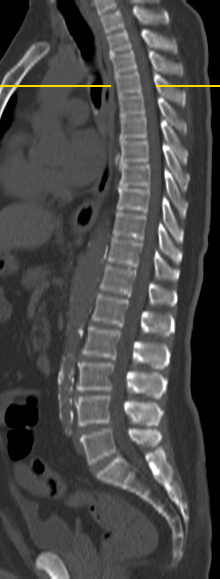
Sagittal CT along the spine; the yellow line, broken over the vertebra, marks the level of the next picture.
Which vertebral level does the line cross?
Level: T4.
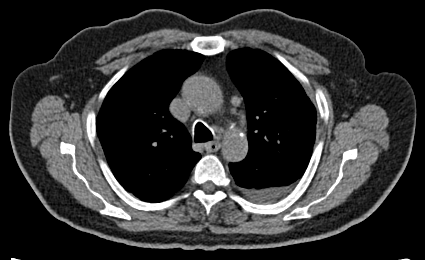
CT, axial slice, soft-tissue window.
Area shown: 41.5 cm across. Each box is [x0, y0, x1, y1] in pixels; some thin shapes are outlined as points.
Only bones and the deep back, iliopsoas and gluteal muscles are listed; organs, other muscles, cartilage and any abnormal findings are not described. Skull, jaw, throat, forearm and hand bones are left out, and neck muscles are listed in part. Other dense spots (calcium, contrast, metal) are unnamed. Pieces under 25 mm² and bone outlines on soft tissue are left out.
T4 vertebra at [195, 155, 225, 184] and [193, 192, 225, 212]. The left 3rd rib is at [278, 56, 308, 83]. The left 4th rib is at [316, 92, 328, 120]. Left 5th rib at outline 320,144 319,160 306,188 282,211 250,211 233,197 255,205 282,201 300,183. The right 3rd rib is at [99, 68, 123, 98]. The right 4th rib is at [87, 113, 94, 146]. The right 5th rib is at outline 101,164 105,164 115,181 132,198 147,204 173,201 163,208 135,208 112,188. The sternum is at [190, 36, 225, 55]. Left scapula: outline 352,149 356,150 355,158 344,162 341,178 325,198 310,206 310,215 284,219 295,208 306,206 327,194 339,175 343,154. The right scapula is at outline 61,143 73,145 76,170 88,186 108,203 122,209 129,216 128,219 100,211 104,205 102,201 74,172 72,156 61,152. Left deep back muscles: [212, 202, 245, 224]. The right deep back muscles are at [172, 199, 203, 223].